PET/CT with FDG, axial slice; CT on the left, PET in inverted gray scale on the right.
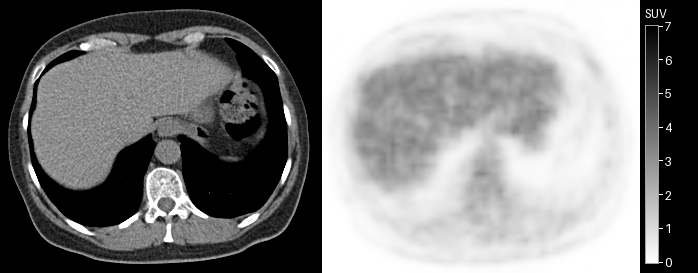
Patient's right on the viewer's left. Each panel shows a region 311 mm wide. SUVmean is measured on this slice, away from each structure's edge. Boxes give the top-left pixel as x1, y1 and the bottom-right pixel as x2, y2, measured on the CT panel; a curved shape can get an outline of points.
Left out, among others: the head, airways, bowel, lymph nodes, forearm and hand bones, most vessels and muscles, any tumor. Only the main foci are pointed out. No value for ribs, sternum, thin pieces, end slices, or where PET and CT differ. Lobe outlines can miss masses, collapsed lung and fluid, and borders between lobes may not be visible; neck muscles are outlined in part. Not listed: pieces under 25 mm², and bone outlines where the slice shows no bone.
Level of the lung bases and upper abdomen.
The liver is at x1=32 y1=51 x2=230 y2=187, SUVmean 2.8. The left lower lobe is at x1=178 y1=58 x2=287 y2=217, SUVmean 0.5. Right lower lobe, x1=29 y1=135 x2=154 y2=227 and x1=31 y1=89 x2=34 y2=111, SUVmean 0.6. The right middle lobe is at x1=54 y1=51 x2=81 y2=62. Left upper lobe at x1=226 y1=38 x2=258 y2=65. Stomach at x1=182 y1=103 x2=211 y2=139. The aorta is at x1=155 y1=140 x2=181 y2=164, SUVmean 1.7. Inferior vena cava: x1=122 y1=128 x2=139 y2=142. The left deep back muscles are at x1=174 y1=217 x2=230 y2=242, SUVmean 1.1. Right deep back muscles x1=106 y1=222 x2=164 y2=247: SUVmean 1.0. Vertebrae (parts of two levels), x1=146 y1=168 x2=187 y2=222 and x1=165 y1=223 x2=171 y2=241, SUVmean 2.3. Right ribs at x1=32 y1=65 x2=44 y2=82 and x1=23 y1=114 x2=27 y2=130 and x1=29 y1=165 x2=39 y2=188 and x1=118 y1=215 x2=136 y2=227 and x1=68 y1=222 x2=94 y2=234. Left ribs at x1=263 y1=57 x2=279 y2=74 and x1=285 y1=106 x2=290 y2=124 and x1=282 y1=160 x2=290 y2=184 and x1=185 y1=197 x2=207 y2=217 and x1=239 y1=214 x2=258 y2=227.